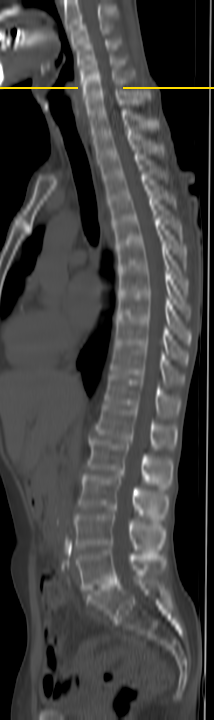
The yellow line on this side view shows where the following axial slice lies.
Level: C6.
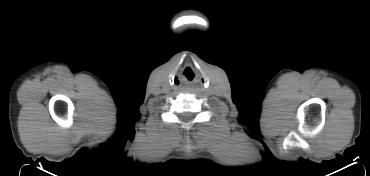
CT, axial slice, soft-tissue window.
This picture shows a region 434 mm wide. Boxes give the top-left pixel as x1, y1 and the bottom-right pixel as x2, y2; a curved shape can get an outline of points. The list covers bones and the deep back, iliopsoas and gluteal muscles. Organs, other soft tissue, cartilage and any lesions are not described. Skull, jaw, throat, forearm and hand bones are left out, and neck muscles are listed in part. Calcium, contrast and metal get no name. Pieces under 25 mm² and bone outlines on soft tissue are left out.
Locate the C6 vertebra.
At x1=163 y1=94 x2=210 y2=111 and x1=162 y1=116 x2=178 y2=121 and x1=194 y1=117 x2=208 y2=121.
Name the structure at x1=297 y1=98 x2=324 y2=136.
Left humerus.
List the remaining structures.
Part of C7: x1=196 y1=111 x2=211 y2=117 and x1=162 y1=113 x2=175 y2=116
Left deep back muscles (part): x1=193 y1=126 x2=212 y2=145
Right deep back muscles (part): x1=158 y1=127 x2=180 y2=145
Right humerus: x1=49 y1=95 x2=73 y2=127
Left scapula: x1=283 y1=132 x2=307 y2=147